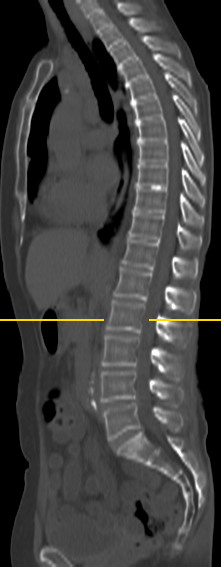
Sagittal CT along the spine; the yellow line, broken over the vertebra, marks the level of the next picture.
Level: L2.
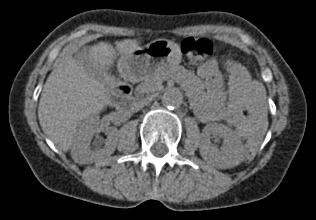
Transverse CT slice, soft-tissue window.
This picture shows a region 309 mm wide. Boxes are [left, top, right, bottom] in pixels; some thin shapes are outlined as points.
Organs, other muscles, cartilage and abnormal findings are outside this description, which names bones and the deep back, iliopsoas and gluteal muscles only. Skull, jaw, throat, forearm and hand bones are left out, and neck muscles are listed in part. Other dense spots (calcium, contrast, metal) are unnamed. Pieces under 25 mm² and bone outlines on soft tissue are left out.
| Structure | Location |
|---|---|
| L2 vertebra | outline 151,110 167,110 177,116 181,123 181,137 174,149 197,168 188,163 174,162 171,165 165,162 157,175 153,162 144,165 141,159 118,162 122,156 142,151 140,127 146,113 |
| left 10th rib | [269, 98, 274, 112] |
| left 11th rib | [262, 130, 270, 148] |
| right 10th rib | [34, 86, 40, 99] |
| right 11th rib | [46, 140, 56, 151] |
| left deep back muscles | [162, 167, 225, 200] |
| right deep back muscles | [86, 166, 151, 199] |
| left psoas | [183, 118, 197, 154] |
| right psoas | [117, 121, 136, 149] |